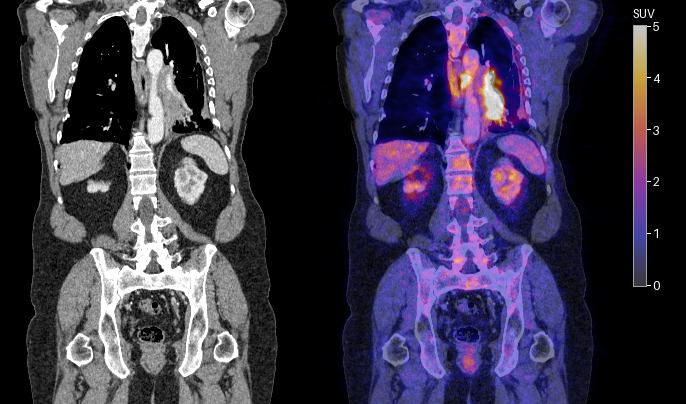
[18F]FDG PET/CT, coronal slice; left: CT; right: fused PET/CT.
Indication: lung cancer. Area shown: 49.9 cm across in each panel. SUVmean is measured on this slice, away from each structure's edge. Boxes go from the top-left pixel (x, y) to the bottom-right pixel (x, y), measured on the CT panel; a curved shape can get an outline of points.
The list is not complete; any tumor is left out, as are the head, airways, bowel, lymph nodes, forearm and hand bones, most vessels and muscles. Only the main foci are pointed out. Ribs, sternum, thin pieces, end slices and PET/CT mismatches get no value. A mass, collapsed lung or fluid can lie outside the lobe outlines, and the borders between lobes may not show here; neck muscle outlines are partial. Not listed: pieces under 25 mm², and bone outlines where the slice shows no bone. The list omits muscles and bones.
The plane lies in the back part of the trunk.
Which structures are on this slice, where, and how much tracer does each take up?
[{"structure": "left kidney", "location": "(174, 157) to (206, 203)", "uptake": "SUVmean 2.6"}, {"structure": "right kidney", "location": "(87, 181) to (107, 191)"}, {"structure": "liver", "location": "(60, 140) to (111, 184)", "uptake": "SUVmean 2.1"}, {"structure": "left lower lobe", "location": "(189, 92) to (202, 115) and (199, 120) to (212, 130) and (172, 126) to (190, 131)"}, {"structure": "right lower lobe", "location": "(61, 59) to (135, 146)", "uptake": "SUVmean 0.5"}, {"structure": "left upper lobe", "location": "(152, 16) to (203, 93)", "uptake": "SUVmean 0.6"}, {"structure": "right upper lobe", "location": "(77, 16) to (130, 79)", "uptake": "SUVmean 0.4"}, {"structure": "spleen", "location": "(181, 134) to (227, 174)", "uptake": "SUVmean 1.8"}, {"structure": "aorta", "location": "(146, 49) to (163, 142)", "uptake": "SUVmean 1.9 outside the focus"}]
An area of increased uptake lies in the chest, left of the midline, next to the left upper lobe, covering (163, 68) to (188, 123); peak above SUV 5, the top of the scale. Focal uptake at the edge of the aorta, at (143, 73) to (154, 88): peak above SUV 5, the top of the scale. A focus of increased uptake lies in the chest, near the midline, at (133, 73) to (143, 95); peak SUV 3.9 in this picture.